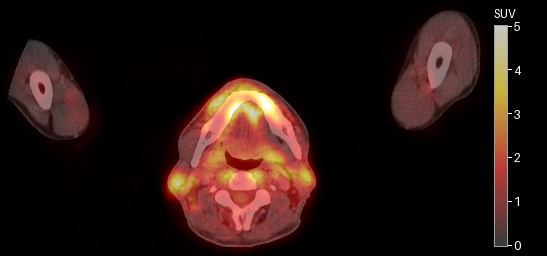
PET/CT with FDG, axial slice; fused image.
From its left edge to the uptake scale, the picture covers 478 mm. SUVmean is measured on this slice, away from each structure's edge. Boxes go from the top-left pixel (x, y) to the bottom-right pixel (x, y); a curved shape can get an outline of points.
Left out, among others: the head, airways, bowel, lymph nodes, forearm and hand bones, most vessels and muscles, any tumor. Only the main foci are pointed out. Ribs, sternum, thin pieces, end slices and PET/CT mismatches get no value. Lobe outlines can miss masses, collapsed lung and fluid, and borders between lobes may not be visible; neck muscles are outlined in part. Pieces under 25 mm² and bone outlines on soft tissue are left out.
Level of the upper cervical spine.
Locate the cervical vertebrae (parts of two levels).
At (234, 172) to (250, 188) and (229, 180) to (237, 188) and (248, 181) to (256, 188) and (257, 189) to (268, 202) and (215, 191) to (228, 202) and outline (226, 195) (241, 209) (257, 197) (267, 203) (253, 212) (247, 230) (243, 227) (244, 221) (240, 216) (238, 230) (232, 209) (220, 203) (221, 198).
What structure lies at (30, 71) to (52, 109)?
Right humerus, SUVmean about 0.8.
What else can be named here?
Left humerus: (428, 41) to (451, 88); SUVmean about 0.5
An area of increased uptake lies at the level of the upper neck, over 4 cm in front of the spine, near the midline, covering (209, 85) to (277, 123); peak over SUV 5, where the scale ends. There is a focus of increased uptake at the level of the upper neck, far right of the midline (peak SUV 4.4 in this picture), at (171, 175) to (193, 191). There is a focus of increased uptake at the level of the upper neck, left of the midline, next to the spine (peak SUV 4.2 in this picture), at (250, 171) to (261, 181). There is a focus of increased uptake at the level of the upper neck, far left of the midline (peak SUV 3.8 in this picture), at (300, 170) to (311, 182). Focal uptake at the level of the upper neck, left of the midline, in front of the spine, at (266, 152) to (281, 165): peak SUV 3.7 in this picture. Focal uptake at the level of the upper neck, far left of the midline, at (283, 171) to (294, 176): peak SUV 3.2 in this picture. At the edge of a vertebra, degenerative change or muscle can take up FDG; infection, inflammation or a tumor can look the same.